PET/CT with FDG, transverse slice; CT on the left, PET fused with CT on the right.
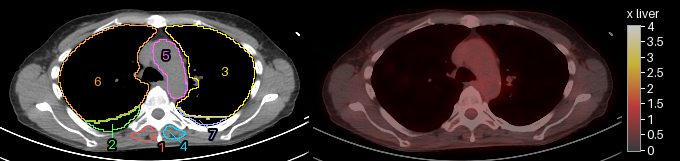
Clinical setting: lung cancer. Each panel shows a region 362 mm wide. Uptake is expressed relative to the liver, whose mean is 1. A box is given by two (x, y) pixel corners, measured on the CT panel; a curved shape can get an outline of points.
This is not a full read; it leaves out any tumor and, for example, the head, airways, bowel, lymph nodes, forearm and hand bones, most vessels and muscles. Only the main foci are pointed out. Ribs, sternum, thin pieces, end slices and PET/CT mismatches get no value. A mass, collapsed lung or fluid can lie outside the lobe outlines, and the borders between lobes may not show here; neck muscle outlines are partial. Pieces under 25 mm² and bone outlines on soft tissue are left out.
Thoracic level.
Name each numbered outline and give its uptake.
1: right deep back muscles, mean uptake 0.3 times the liver's
2: right lower lobe
3: left upper lobe, mean uptake 0.2 times the liver's
4: left deep back muscles
5: aorta, mean uptake 0.7 times the liver's
6: right upper lobe, mean uptake 0.2 times the liver's
7: left lower lobe
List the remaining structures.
Left scapula: outline (268, 94) (275, 94) (276, 97) (264, 102) (254, 116) (238, 125) (231, 132) (229, 138) (222, 138) (222, 136) (227, 134) (234, 126) (250, 118) (259, 108) (263, 98)
Right scapula: outline (43, 102) (49, 105) (55, 117) (63, 125) (78, 131) (87, 139) (96, 143) (92, 146) (88, 145) (80, 134) (60, 124) (50, 111) (39, 109) (37, 105)
Sternum: (145, 15)-(168, 27)
Vertebrae (parts of two levels): (151, 88)-(166, 99) and outline (149, 93) (158, 93) (160, 95) (157, 99) (160, 103) (164, 103) (165, 99) (169, 112) (184, 127) (179, 128) (168, 122) (158, 128) (146, 124) (134, 130) (136, 122) (146, 113) (145, 102) and (157, 134)-(161, 140)
Right ribs: (94, 24)-(108, 33) and (58, 50)-(69, 62) and (52, 67)-(58, 79) and (53, 85)-(61, 98) and (140, 106)-(144, 115) and (67, 108)-(101, 135)
Left ribs: (243, 44)-(255, 55) and (255, 62)-(261, 74) and (250, 81)-(258, 97) and outline (172, 105) (182, 117) (200, 126) (220, 124) (235, 114) (239, 114) (222, 129) (199, 130) (186, 125) (173, 113)